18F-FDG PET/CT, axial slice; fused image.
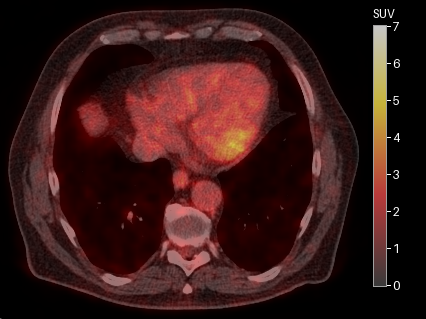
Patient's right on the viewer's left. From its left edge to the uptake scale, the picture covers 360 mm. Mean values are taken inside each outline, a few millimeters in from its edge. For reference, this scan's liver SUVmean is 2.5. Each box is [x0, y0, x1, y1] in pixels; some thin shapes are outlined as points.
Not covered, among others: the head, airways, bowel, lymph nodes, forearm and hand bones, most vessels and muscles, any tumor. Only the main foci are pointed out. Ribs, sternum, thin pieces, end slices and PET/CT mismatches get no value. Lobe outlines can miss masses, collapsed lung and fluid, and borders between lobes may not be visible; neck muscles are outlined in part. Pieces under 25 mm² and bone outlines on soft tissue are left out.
Chest.
Liver at [86, 116, 96, 128]. Left lower lobe [217, 112, 311, 270]: SUVmean about 0.6, well below the liver. The right lower lobe is at [54, 112, 171, 273], SUVmean about 0.6, well below the liver. Right middle lobe, outline 125,45 144,49 151,55 150,61 122,65 108,71 76,111 58,116 69,86 89,55 103,46, SUVmean about 0.4, well below the liver. The left upper lobe is at outline 257,42 268,43 278,52 301,89 304,111 286,115 288,112 280,105 279,75 272,55, SUVmean about 0.4, well below the liver. The myocardium is at outline 242,65 256,66 267,75 271,85 270,107 258,138 244,155 219,161 206,152 224,151 242,141 262,102 262,79 258,74 248,73 231,85 216,110 202,123 198,144 189,136 189,120 215,86, SUVmean about 2.3, similar to the liver. Right atrium [129, 99, 176, 147]: SUVmean about 2.1, below the liver. Left ventricle, [199, 74, 262, 151], SUVmean about 2.6, similar to the liver. Right ventricle [154, 62, 241, 121]: SUVmean about 2.1, below the liver. Aorta, [191, 180, 222, 210], SUVmean about 1.9, below the liver. The inferior vena cava is at [134, 137, 165, 161], SUVmean about 1.5, below the liver. Left deep back muscles [194, 266, 242, 292]: SUVmean about 0.7. The right deep back muscles are at [135, 266, 182, 292], SUVmean about 0.7. The sternum is at [169, 32, 181, 37]. Vertebrae (parts of three levels): [173, 206, 205, 218] and [168, 231, 208, 247] and [169, 251, 179, 256] and [168, 254, 208, 275] and [183, 283, 190, 293]. The right ribs are at [51, 91, 62, 133] and [49, 172, 57, 195] and [62, 220, 76, 247] and [162, 241, 168, 254] and [103, 274, 130, 284]. Left ribs at outline 294,66 299,69 310,88 311,99 313,100 313,115 306,107 305,97 and [312, 152, 319, 176] and [299, 209, 311, 238] and [208, 242, 216, 255] and [248, 268, 278, 281].